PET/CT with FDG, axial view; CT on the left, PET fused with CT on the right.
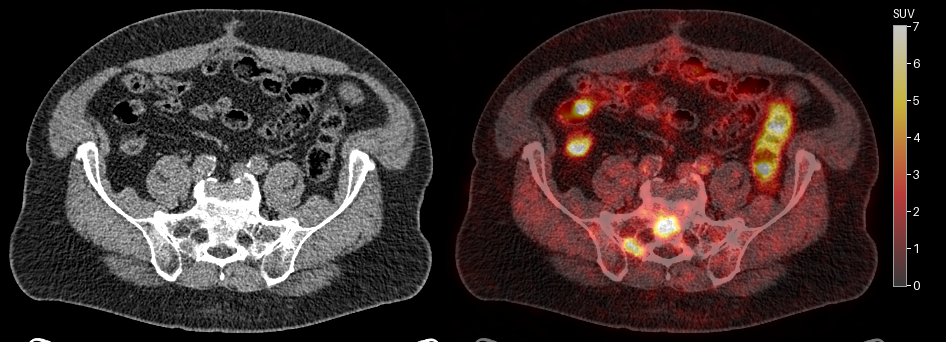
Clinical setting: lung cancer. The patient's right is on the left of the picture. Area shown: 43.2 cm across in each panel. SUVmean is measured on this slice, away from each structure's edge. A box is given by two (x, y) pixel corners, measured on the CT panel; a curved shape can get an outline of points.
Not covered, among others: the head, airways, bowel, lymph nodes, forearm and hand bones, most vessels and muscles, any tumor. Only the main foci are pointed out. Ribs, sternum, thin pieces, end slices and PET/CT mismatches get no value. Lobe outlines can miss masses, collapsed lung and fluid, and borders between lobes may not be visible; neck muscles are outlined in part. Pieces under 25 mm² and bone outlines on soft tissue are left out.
The slice passes through the pelvis.
Outlined structures:
- Left iliac artery: (248, 156)-(267, 173); SUVmean 2.6
- Right iliac artery: (194, 154)-(214, 172); SUVmean 1.6
- Left iliac vein: (231, 164)-(250, 176)
- Right iliac vein: (191, 167)-(205, 181)
- Left deep back muscles: (228, 264)-(259, 289); SUVmean 1.2
- Right deep back muscles: (183, 262)-(216, 286); SUVmean 1.0
- Left gluteus maximus: (289, 265)-(339, 290); SUVmean 0.7
- Right gluteus maximus: (100, 256)-(153, 284); SUVmean 0.7
- Left gluteus medius: (300, 174)-(380, 264); SUVmean 1.2
- Right gluteus medius: (64, 176)-(148, 258); SUVmean 1.2
- Left iliopsoas: (263, 162)-(348, 221); SUVmean 1.2
- Right iliopsoas: (107, 157)-(190, 213); SUVmean 1.3
- Left ilium: outline (352, 148) (367, 154) (373, 169) (365, 174) (348, 206) (302, 242) (294, 257) (293, 270) (277, 283) (266, 283) (261, 273) (263, 257) (288, 235) (294, 226) (292, 219) (296, 219) (300, 227) (313, 227) (345, 200); SUVmean 1.5
- Right ilium: outline (89, 141) (96, 144) (103, 189) (123, 210) (140, 219) (160, 211) (157, 214) (160, 229) (167, 234) (180, 257) (180, 272) (174, 280) (166, 280) (155, 269) (151, 247) (143, 231) (109, 206) (87, 178) (83, 159) (77, 154) (78, 147); SUVmean 1.4
- Sacrum: (158, 193)-(293, 267); SUVmean 1.8 outside the foci
Focal uptake in the sacrum, at (206, 216)-(233, 237): peak above SUV 7, the top of the scale. Focal uptake in the sacrum, at (178, 238)-(196, 255): peak above SUV 7, the top of the scale.
There is also increased uptake at (308, 105)-(344, 179), (121, 138)-(142, 155) and (126, 100)-(146, 116) (highest among them: peak above SUV 7, the top of the scale), outside the named organs.